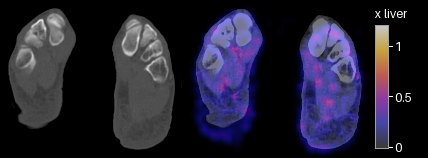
18F-FDG PET/CT, axial view (bone window); left: CT; right: fused PET/CT.
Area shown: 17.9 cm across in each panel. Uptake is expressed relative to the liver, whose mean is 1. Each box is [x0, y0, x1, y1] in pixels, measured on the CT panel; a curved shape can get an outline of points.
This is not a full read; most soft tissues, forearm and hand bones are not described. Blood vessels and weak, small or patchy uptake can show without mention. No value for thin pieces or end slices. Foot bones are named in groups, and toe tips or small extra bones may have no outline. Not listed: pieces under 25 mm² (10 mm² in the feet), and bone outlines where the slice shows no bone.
The slice passes through the ankles or feet.
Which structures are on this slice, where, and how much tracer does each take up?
| Structure | Location | Uptake |
|---|---|---|
| left metatarsals | [142, 24, 156, 37] and [126, 19, 140, 29] | - |
| right tarsal and metatarsal bones | [16, 13, 64, 71] | about 0.1 x liver |
| left tarsal bones | [122, 23, 167, 83] | about 0.1 x liver |